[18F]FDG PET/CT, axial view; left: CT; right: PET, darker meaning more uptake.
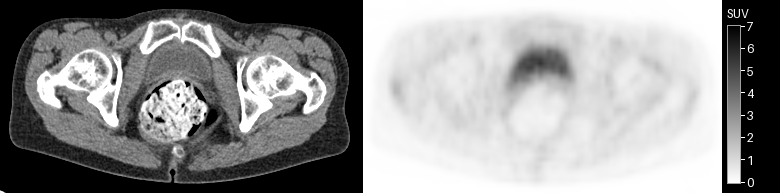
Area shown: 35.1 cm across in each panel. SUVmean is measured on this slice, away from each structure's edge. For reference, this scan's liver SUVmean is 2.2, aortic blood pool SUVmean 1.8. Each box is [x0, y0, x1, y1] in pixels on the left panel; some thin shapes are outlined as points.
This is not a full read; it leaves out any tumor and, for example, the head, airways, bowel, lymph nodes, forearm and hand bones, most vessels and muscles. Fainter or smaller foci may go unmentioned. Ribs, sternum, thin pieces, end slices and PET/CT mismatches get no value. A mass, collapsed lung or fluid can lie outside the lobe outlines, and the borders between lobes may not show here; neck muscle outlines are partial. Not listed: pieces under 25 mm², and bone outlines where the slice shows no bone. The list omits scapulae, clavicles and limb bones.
The slice passes through the pelvis.
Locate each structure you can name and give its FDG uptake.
Left iliac or femoral artery: [252, 38, 259, 43]. Right iliac or femoral artery at [105, 32, 111, 39]. Left iliac or femoral vein: [245, 38, 253, 45]. The left gluteus maximus is at [195, 115, 322, 169], SUVmean 0.7. The right gluteus maximus is at outline 40,107 76,116 105,132 136,141 153,153 156,162 151,166 137,165 61,139 49,131 41,119, SUVmean 0.6. Left iliopsoas [260, 35, 291, 57]: SUVmean 0.9. The right iliopsoas is at [74, 30, 104, 45], SUVmean 0.9. The left hip bone is at [238, 59, 272, 131] and [181, 22, 220, 56], SUVmean 1.1. Right hip bone outline 115,54 119,55 122,76 116,97 117,124 112,127 87,101 87,97 90,92 117,81 and [140, 20, 178, 53]: SUVmean 1.1. Coccyx or lowest sacrum: [175, 149, 182, 157].
Further areas of uptake in the abdomen or pelvis: [153, 51, 203, 74]; peak SUV 5.6 in this picture.